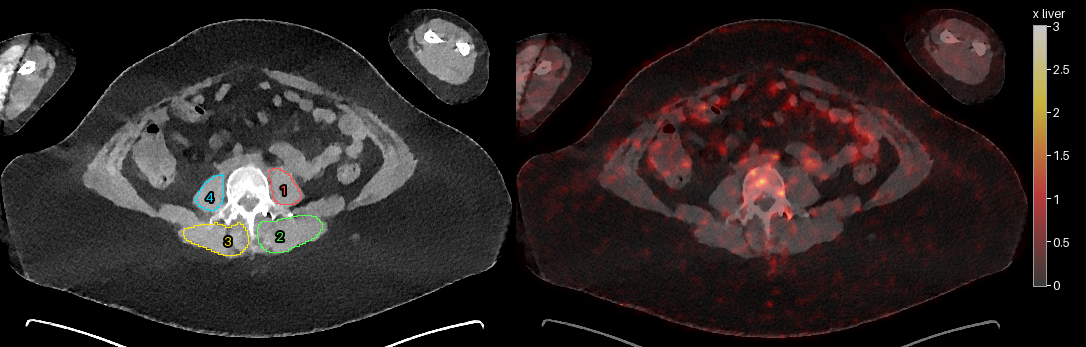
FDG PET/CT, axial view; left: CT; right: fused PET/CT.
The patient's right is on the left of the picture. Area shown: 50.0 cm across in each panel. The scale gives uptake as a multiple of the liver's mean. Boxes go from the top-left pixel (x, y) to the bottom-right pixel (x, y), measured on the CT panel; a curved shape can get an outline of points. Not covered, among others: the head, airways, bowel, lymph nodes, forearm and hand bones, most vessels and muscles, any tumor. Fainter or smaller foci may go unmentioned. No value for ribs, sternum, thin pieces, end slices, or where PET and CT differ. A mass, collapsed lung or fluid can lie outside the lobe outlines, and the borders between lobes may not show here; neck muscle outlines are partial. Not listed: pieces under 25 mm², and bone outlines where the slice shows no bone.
Abdomen.
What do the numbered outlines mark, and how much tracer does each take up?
1: left psoas, mean uptake 0.2 times the liver's
2: left deep back muscles, mean uptake 0.2 times the liver's
3: right deep back muscles, mean uptake 0.2 times the liver's
4: right psoas, mean uptake 0.2 times the liver's
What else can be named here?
Vertebra: outline (239, 167) (260, 170) (268, 181) (269, 200) (291, 213) (291, 216) (278, 214) (273, 219) (271, 212) (262, 214) (259, 211) (252, 218) (252, 240) (249, 224) (240, 214) (230, 217) (228, 223) (223, 219) (210, 223) (210, 218) (229, 202) (227, 181); mean uptake 0.8 times the liver's